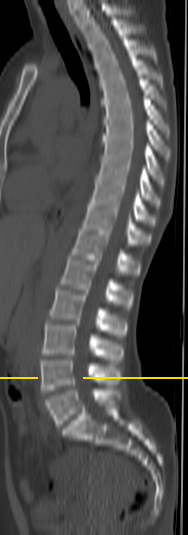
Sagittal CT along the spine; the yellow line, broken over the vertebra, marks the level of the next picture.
The line runs through the body of L4.
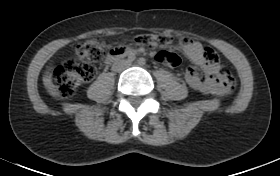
Axial CT, soft-tissue window.
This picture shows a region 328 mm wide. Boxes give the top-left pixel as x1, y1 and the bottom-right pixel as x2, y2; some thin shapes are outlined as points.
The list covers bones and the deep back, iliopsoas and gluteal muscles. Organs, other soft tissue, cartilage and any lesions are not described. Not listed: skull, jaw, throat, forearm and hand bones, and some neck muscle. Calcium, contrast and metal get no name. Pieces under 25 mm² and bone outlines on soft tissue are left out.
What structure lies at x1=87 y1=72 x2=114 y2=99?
Right psoas.
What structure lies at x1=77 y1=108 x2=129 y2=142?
Right deep back muscles.
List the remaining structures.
Part of L5: x1=149 y1=99 x2=158 y2=108
Left deep back muscles: x1=142 y1=109 x2=195 y2=144
Left psoas: x1=154 y1=71 x2=185 y2=99
L4 vertebra: x1=118 y1=67 x2=153 y2=94 and outline 121,102 128,104 136,113 146,102 155,108 155,111 148,111 138,121 137,134 133,133 132,120 120,110